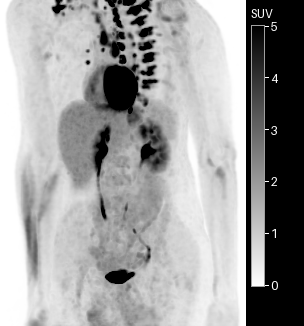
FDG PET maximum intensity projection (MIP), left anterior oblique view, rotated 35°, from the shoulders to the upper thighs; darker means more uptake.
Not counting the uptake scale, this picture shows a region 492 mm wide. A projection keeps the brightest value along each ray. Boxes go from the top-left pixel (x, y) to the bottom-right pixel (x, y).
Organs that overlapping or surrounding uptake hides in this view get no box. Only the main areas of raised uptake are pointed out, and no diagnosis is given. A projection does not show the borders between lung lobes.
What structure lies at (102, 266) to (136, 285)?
Urinary bladder, peak above SUV 5, the top of the scale.
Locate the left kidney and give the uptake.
At (130, 117) to (172, 176); peak above SUV 5, the top of the scale.
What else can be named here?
Right kidney: (88, 116) to (117, 177); peak above SUV 5, the top of the scale
Liver: (55, 98) to (142, 194); projected value about SUV 2.2
Heart: (80, 55) to (137, 114); peak above SUV 5, the top of the scale
Focal uptake in the chest, left of the midline, at (138, 0) to (152, 13): peak above SUV 5, the top of the scale. A focus of increased uptake lies in the chest, left of the midline, at (130, 14) to (147, 28); peak above SUV 5, the top of the scale. There is a focus of increased uptake in the chest, right of the midline (peak above SUV 5, the top of the scale), at (51, 0) to (67, 15). A focus of increased uptake lies in the chest, left of the midline, at (122, 0) to (142, 15); peak above SUV 5, the top of the scale. Focal uptake in the chest, left of the midline, at (136, 26) to (153, 39): peak above SUV 5, the top of the scale. A focus of increased uptake lies in the chest, left of the midline, at (140, 51) to (156, 63); peak above SUV 5, the top of the scale.
Further areas of uptake project over the abdomen or pelvis at (100, 197) to (106, 219); peak above SUV 5, the top of the scale.